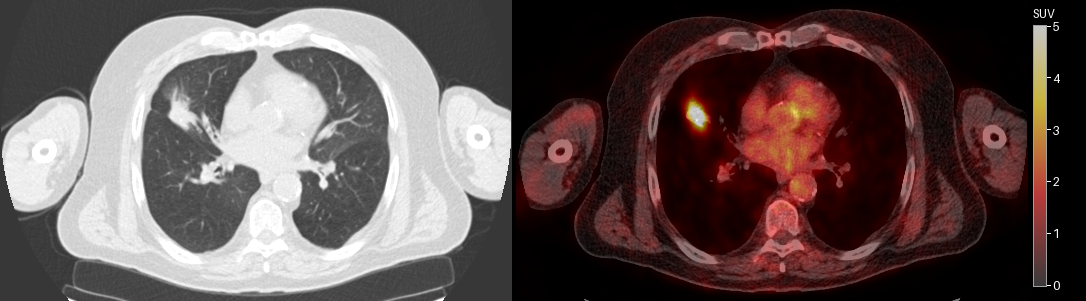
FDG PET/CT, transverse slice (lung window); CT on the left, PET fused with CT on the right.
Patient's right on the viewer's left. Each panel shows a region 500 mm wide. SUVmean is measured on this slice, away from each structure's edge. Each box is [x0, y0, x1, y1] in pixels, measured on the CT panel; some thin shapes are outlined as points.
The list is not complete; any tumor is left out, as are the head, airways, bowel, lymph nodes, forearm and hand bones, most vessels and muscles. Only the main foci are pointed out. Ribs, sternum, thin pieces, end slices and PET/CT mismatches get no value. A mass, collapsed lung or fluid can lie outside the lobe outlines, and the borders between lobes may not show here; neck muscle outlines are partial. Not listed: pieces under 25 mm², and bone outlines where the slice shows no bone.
Thoracic level.
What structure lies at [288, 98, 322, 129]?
Myocardium.
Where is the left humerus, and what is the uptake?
At [466, 125, 489, 148]; SUVmean 0.7.
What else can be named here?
Right atrium: [224, 88, 251, 129]; SUVmean 1.8
Left atrium: [234, 131, 296, 169]; SUVmean 2.2
Right ribs: [132, 96, 143, 140] and [134, 168, 143, 206] and [161, 241, 202, 263]
Vertebra: outline 260,201 270,201 279,208 280,227 286,237 283,243 305,249 305,257 277,249 268,255 249,250 240,260 235,258 235,253 249,244 249,210 and [262, 260, 270, 270]; SUVmean 1.5
Right humerus: [33, 139, 56, 162]; SUVmean 0.9
Left upper lobe: [274, 47, 388, 161]; SUVmean 0.4
Right middle lobe: [146, 50, 256, 153]; SUVmean 0.5
Left lower lobe: [292, 139, 388, 249]; SUVmean 0.4
Sternum: [240, 31, 278, 48]
Right ventricle: [261, 71, 308, 112]; SUVmean 1.7
Right deep back muscles: [220, 255, 260, 274]; SUVmean 1.1
Right upper lobe: [169, 54, 225, 72]
Aorta: [274, 173, 300, 201] and [252, 105, 277, 129]; SUVmean 2.1
Left ribs: [333, 41, 353, 55] and [385, 88, 396, 130] and [385, 158, 397, 207] and [324, 242, 360, 258]
Right lower lobe: [141, 119, 260, 252]; SUVmean 0.4
Left deep back muscles: [272, 255, 313, 272]; SUVmean 0.9
There is a focus of increased uptake in the right lung field, in or next to the right middle lobe (peak above SUV 5, the top of the scale), at [172, 104, 189, 127].